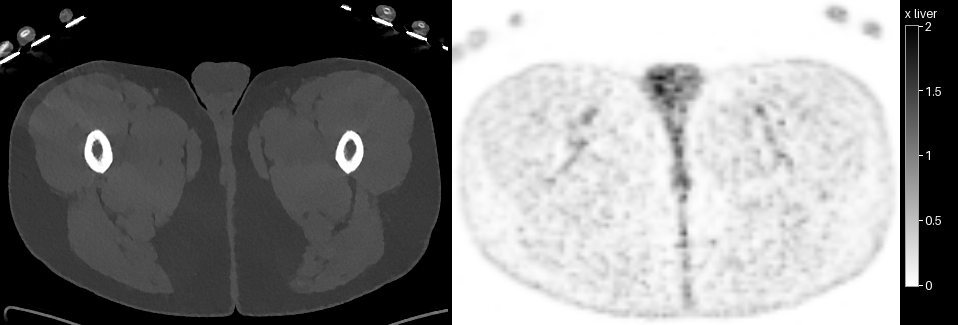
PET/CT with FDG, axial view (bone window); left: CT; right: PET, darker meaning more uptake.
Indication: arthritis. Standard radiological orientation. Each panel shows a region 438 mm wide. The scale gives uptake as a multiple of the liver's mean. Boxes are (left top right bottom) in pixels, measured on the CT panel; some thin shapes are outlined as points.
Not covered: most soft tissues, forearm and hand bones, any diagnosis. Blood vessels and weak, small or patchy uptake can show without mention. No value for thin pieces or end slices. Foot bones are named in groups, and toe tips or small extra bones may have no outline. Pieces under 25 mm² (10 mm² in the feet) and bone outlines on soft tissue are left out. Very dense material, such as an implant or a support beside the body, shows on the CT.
The slice passes through the thighs.
| Structure | Location |
|---|---|
| left gluteus maximus | (302 207 379 287) |
| right gluteus maximus | (74 199 162 287) |
| left femur | (335 127 365 172) |
| right femur | (83 127 113 174) |
A focus of increased uptake lies between the thighs, at (194 67 245 111); up to 1.9 x liver. A focus of increased uptake lies between the thighs, at (213 116 230 158); up to 1.4 x liver.